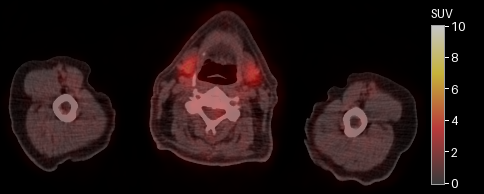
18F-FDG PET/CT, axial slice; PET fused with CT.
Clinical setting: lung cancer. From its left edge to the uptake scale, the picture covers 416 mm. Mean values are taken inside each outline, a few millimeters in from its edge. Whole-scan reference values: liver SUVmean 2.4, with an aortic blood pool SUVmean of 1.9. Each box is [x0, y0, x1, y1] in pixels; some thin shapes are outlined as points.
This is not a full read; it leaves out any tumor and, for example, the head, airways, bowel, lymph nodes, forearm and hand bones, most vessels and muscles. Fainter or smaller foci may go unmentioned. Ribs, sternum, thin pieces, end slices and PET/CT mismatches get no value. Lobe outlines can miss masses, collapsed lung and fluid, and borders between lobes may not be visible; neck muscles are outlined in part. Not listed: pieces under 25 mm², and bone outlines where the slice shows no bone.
Middle of the neck.
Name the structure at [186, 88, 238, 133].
Cervical vertebra, SUVmean 1.8.
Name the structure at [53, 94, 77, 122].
Right humerus, SUVmean 1.0.
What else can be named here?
Left humerus: [343, 107, 366, 137]; SUVmean 1.0
There is a focus of increased uptake in the middle of the neck, right of the midline, in front of the spine (peak SUV 4.1 in this picture), at [183, 60, 193, 75]. Focal uptake in the middle of the neck, left of the midline, in front of the spine, at [249, 68, 257, 81]: peak SUV 3.9 in this picture.